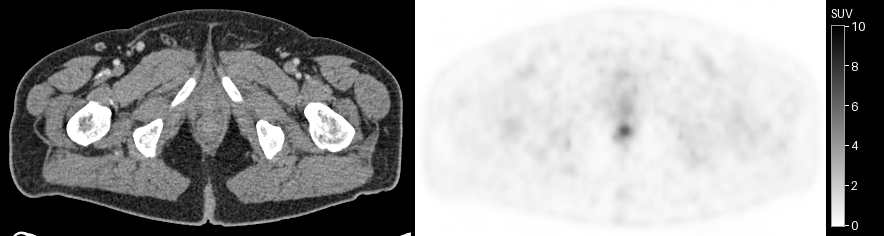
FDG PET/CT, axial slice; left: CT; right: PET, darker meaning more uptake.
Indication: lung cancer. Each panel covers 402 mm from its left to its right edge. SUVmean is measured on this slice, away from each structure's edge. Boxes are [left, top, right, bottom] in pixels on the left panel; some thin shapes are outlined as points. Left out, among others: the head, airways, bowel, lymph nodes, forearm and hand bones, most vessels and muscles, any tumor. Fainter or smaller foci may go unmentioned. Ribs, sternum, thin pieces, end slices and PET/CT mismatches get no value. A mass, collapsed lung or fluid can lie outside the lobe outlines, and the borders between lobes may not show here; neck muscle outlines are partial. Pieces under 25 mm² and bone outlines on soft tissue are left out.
Pelvis.
[{"structure": "left gluteus maximus", "location": "[232, 155, 368, 201]", "uptake": "SUVmean about 0.5"}, {"structure": "right gluteus maximus", "location": "[51, 154, 184, 197]", "uptake": "SUVmean about 0.6"}, {"structure": "left iliopsoas", "location": "[304, 78, 328, 100]", "uptake": "SUVmean about 0.7"}, {"structure": "right iliopsoas", "location": "[91, 85, 109, 100]"}, {"structure": "left ischium", "location": "[256, 120, 283, 157]", "uptake": "SUVmean about 1.3"}, {"structure": "left inferior pubic (ischiopubic) ramus", "location": "[221, 77, 243, 104]"}, {"structure": "right ischium", "location": "[133, 118, 163, 156]", "uptake": "SUVmean about 1.3"}, {"structure": "right inferior pubic (ischiopubic) ramus", "location": "[172, 78, 195, 107]"}, {"structure": "left femur", "location": "[304, 103, 354, 151]", "uptake": "SUVmean about 1.2"}, {"structure": "right femur", "location": "[67, 102, 111, 145]", "uptake": "SUVmean about 1.2"}]
Further areas of uptake in the abdomen or pelvis: [205, 126, 214, 135]; peak SUV 6.2 in this picture.